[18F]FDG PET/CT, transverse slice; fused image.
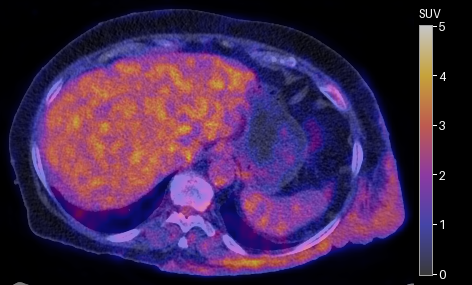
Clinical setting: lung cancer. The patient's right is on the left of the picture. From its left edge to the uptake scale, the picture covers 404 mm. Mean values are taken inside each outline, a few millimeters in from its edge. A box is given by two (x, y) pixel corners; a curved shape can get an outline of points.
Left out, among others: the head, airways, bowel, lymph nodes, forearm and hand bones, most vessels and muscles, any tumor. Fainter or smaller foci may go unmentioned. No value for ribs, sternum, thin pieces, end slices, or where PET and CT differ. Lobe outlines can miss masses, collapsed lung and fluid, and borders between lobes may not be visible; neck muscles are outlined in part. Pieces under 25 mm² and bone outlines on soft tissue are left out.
Lower chest and upper abdomen.
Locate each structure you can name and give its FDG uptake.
| Structure | Location | Uptake |
|---|---|---|
| liver | (39, 52)-(255, 209) | SUVmean 2.8 |
| left lower lobe | outline (230, 199) (233, 211) (251, 232) (268, 243) (284, 244) (284, 248) (253, 248) (237, 242) (226, 228) (220, 212) (220, 207) | - |
| right lower lobe | outline (167, 178) (161, 200) (152, 212) (132, 228) (118, 232) (89, 228) (69, 214) (56, 195) (83, 212) (112, 212) (132, 206) | SUVmean 1.0 |
| spleen | (240, 186)-(329, 235) | SUVmean 2.0 |
| stomach | (228, 82)-(307, 194) | SUVmean 1.0 |
| aorta | (208, 158)-(233, 186) | SUVmean 2.2 |
| inferior vena cava | (174, 153)-(192, 165) | - |
| left deep back muscles | (190, 230)-(230, 262) | SUVmean 1.6 |
| right deep back muscles | (139, 224)-(178, 248) | SUVmean 1.4 |
| vertebrae (parts of two levels) | (172, 178)-(212, 209) and (168, 215)-(213, 235) and (179, 238)-(187, 246) | - |
| right ribs | (46, 79)-(62, 101) and (33, 142)-(45, 186) and (106, 229)-(139, 242) | - |
| left ribs | (322, 87)-(344, 105) and (353, 141)-(361, 172) and outline (336, 218) (339, 220) (335, 228) (321, 240) (307, 248) (286, 254) (306, 243) (308, 239) (321, 232) and (222, 235)-(247, 254) | - |